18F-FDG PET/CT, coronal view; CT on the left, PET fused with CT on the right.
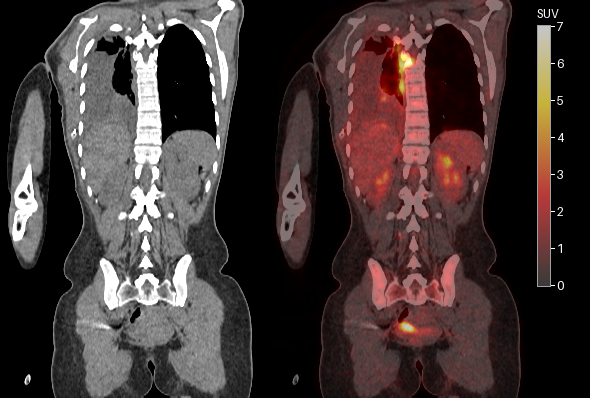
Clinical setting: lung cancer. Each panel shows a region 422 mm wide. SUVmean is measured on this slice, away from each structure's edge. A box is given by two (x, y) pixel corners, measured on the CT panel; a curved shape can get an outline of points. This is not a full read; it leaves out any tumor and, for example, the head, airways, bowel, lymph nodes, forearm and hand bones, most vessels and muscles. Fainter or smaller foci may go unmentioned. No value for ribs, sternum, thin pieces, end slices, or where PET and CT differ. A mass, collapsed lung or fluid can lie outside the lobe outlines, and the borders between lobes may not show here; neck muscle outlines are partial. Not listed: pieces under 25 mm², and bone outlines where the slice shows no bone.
The plane lies in the back part of the trunk.
Anatomy and uptake:
- Left kidney: (166, 143)-(191, 183); SUVmean 2.3
- Right kidney: (99, 176)-(112, 202) and (118, 165)-(125, 172)
- Liver: (83, 124)-(129, 192); SUVmean 1.7
- Left lower lobe: (157, 38)-(215, 142); SUVmean 0.4
- Right lower lobe: (111, 51)-(134, 100) and (94, 45)-(99, 52); SUVmean 1.5 outside the focus
- Right middle lobe: (130, 99)-(134, 104)
- Left upper lobe: (164, 24)-(201, 50); SUVmean 0.3
- Right upper lobe: (98, 36)-(124, 55) and (126, 45)-(127, 50)
- Spleen: (173, 131)-(214, 168); SUVmean 1.6
- Left deep back muscles: (151, 218)-(181, 266) and (146, 11)-(162, 33); SUVmean 0.5
- Right deep back muscles: (109, 233)-(140, 273) and (124, 15)-(140, 35) and (129, 223)-(134, 228); SUVmean 0.6
- Left gluteus maximus: (173, 282)-(222, 391); SUVmean 0.5
- Right gluteus maximus: (76, 285)-(129, 395); SUVmean 0.5
- Left gluteus medius: (187, 265)-(198, 288); SUVmean 0.5
- Right gluteus medius: (93, 268)-(104, 296); SUVmean 0.7
- Right psoas: (128, 176)-(130, 181)
- Left ilium: (173, 253)-(190, 305); SUVmean 1.7
- Right ilium: (100, 259)-(118, 309); SUVmean 1.9
- Sacrum: (116, 274)-(175, 305); SUVmean 1.5
- Right humerus: (14, 165)-(36, 211); SUVmean 0.3
- Left scapula: outline (219, 0) (231, 0) (233, 2) (232, 8) (223, 10) (220, 13) (220, 18) (215, 28) (215, 38) (218, 48) (225, 58) (226, 66) (226, 85) (223, 97) (214, 34) (211, 28) (203, 22) (211, 21) (220, 12); SUVmean 0.6
- Right scapula: outline (95, 15) (97, 15) (97, 16) (96, 16) (95, 17) (95, 20) (94, 21) (94, 22) (93, 22) (92, 23) (90, 23) (89, 24) (89, 25) (88, 25) (87, 26) (85, 31) (84, 31) (83, 32) (81, 37) (80, 37) (79, 38) (79, 40) (78, 41) (78, 46) (76, 49) (76, 70) (75, 71) (75, 72) (73, 72) (73, 71) (72, 70) (71, 70) (71, 69) (70, 68) (70, 62) (71, 61) (72, 58) (74, 58) (76, 55) (76, 45) (77, 44) (77, 39) (79, 37) (80, 34) (81, 34) (82, 33) (82, 32) (84, 29) (84, 24) (83, 23) (81, 23) (80, 22) (80, 21) (81, 20) (81, 19) (94, 19) (95, 18); SUVmean 0.6
- Vertebrae (parts of 16 levels): (142, 15)-(144, 20) and (141, 24)-(145, 31) and (158, 24)-(162, 29) and (135, 32)-(152, 38) and (133, 39)-(142, 46) and (147, 39)-(156, 46) and (137, 54)-(154, 67) and (137, 69)-(155, 82) and (137, 83)-(157, 97) and (137, 98)-(159, 110) and (137, 113)-(160, 127) and (135, 130)-(160, 144) and (134, 146)-(160, 162) and (135, 165)-(141, 177) and (152, 167)-(158, 177) and (130, 184)-(164, 215) and (153, 205)-(160, 217) and (128, 207)-(136, 219) and (119, 212)-(125, 219) and (168, 212)-(172, 217) and (138, 216)-(150, 230) and (141, 237)-(148, 251) and (139, 255)-(151, 267); SUVmean 1.7
- Right ribs: (110, 24)-(121, 31) and (125, 36)-(131, 44) and (84, 41)-(92, 55) and (133, 51)-(136, 59) and (81, 64)-(85, 78) and (80, 84)-(83, 95) and (80, 101)-(83, 114) and (79, 122)-(81, 134) and (77, 145)-(80, 155) and (81, 167)-(84, 177) and (87, 186)-(90, 194)
- Left ribs: (167, 19)-(178, 25) and (194, 30)-(204, 44) and (157, 36)-(162, 42) and (153, 49)-(157, 59) and (205, 54)-(211, 67) and (210, 75)-(214, 83) and (212, 94)-(215, 104) and (215, 113)-(217, 125) and (216, 135)-(218, 147) and (213, 161)-(215, 172) and (205, 180)-(209, 190)
On PET there is increased uptake at (176, 158)-(182, 164), in or next to the left kidney (peak SUV 5.1 in this picture).
An area of increased uptake lies in the chest, right of the midline, next to the right lower lobe and the spine, covering (124, 41)-(147, 97); peak SUV 6.7 in this picture. There is a focus of increased uptake at the edge of the right lower lobe (peak SUV 3.7 in this picture), at (112, 86)-(119, 100).
There is also increased uptake at (132, 323)-(145, 331) (peak above SUV 7, the top of the scale).